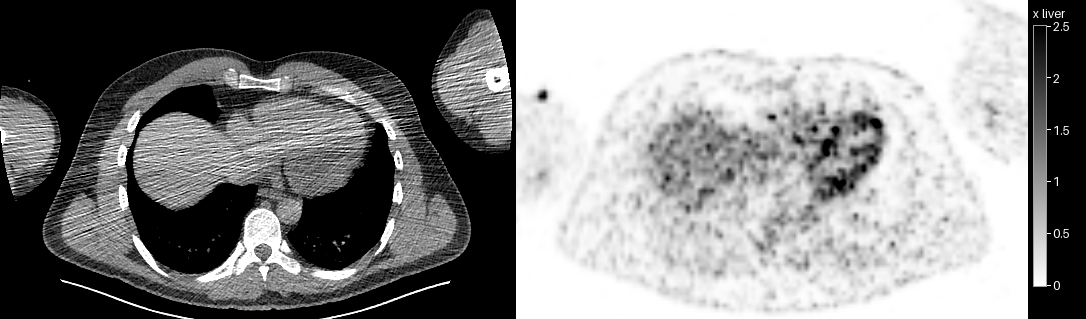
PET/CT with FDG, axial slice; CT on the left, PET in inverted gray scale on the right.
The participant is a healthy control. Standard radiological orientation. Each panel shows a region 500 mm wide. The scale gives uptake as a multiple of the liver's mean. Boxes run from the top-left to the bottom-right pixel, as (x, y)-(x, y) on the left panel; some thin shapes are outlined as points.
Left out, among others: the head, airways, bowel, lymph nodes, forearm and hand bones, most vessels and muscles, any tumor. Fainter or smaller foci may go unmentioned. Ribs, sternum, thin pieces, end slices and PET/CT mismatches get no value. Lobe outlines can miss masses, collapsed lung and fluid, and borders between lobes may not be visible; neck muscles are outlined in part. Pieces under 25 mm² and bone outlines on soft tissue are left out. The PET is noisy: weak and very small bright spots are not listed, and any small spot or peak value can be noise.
Level of the lung bases and upper abdomen.
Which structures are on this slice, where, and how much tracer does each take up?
Liver (135, 116)-(232, 201): here 1.1 times the whole liver's mean. Lower lobe of the left lung (288, 179)-(392, 269): about 0.4 x liver. Lower lobe of the right lung (126, 139)-(255, 274): about 0.5 x liver. Middle lobe of the right lung, (135, 86)-(221, 138), about 0.3 x liver. Upper lobe of the left lung, (353, 124)-(393, 183), about 0.1 x liver. The heart muscle is at outline (334, 110) (351, 111) (364, 123) (367, 133) (364, 153) (347, 178) (334, 189) (317, 195) (298, 192) (284, 175) (284, 153) (312, 120), about 1.2 x liver. Right atrium (244, 143)-(273, 170): about 0.9 x liver. The left ventricle is at (294, 117)-(359, 184), about 1.2 x liver. Right ventricle, (243, 99)-(333, 158), about 0.9 x liver. Aorta (278, 199)-(303, 226): about 1.0 x liver. The IVC is at (224, 161)-(258, 184), about 0.9 x liver. The left paraspinal muscles are at (269, 267)-(314, 292), about 0.2 x liver. The right paraspinal muscles are at (218, 267)-(260, 293), about 0.1 x liver. Left humerus (485, 67)-(508, 91): about 0.2 x liver. Sternum at (239, 75)-(281, 90). The vertebrae (parts of two levels) are at (234, 210)-(299, 273) and (260, 267)-(267, 278), about 0.8 x liver. The right ribs are at (127, 111)-(139, 130) and (118, 145)-(125, 164) and (120, 187)-(126, 209) and (134, 236)-(166, 275) and outline (239, 243) (242, 243) (244, 250) (229, 273) (207, 281) (198, 279) (223, 265) (235, 252). Left ribs at (381, 119)-(394, 138) and (395, 151)-(402, 167) and (394, 182)-(402, 203) and (375, 219)-(393, 253) and (281, 242)-(289, 254) and (290, 257)-(301, 269) and (313, 270)-(354, 278).
A focus of increased uptake lies in or beside the right arm, at (23, 92)-(29, 98); peak above the display maximum of 2.5 x liver. Tracer in an arm vein, in the injection line or on the skin can give uptake in or beside an arm.